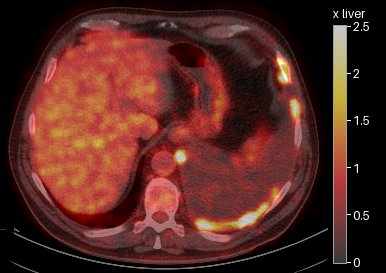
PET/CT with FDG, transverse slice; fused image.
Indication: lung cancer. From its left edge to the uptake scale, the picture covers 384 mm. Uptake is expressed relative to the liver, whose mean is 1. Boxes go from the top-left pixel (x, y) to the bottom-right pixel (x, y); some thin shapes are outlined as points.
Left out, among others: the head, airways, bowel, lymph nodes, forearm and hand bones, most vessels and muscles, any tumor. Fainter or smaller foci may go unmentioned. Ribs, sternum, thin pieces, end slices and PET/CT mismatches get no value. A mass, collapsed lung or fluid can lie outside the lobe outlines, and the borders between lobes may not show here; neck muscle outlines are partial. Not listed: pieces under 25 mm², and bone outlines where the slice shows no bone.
Level of the lung bases and upper abdomen.
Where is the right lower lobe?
Outline (142, 162) (137, 202) (125, 220) (115, 226) (83, 225) (67, 216) (57, 204) (79, 214) (109, 212) (123, 203) (133, 189) (136, 172).
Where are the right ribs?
At (45, 59) to (55, 83) and (29, 114) to (34, 134) and (33, 174) to (50, 201) and (88, 225) to (125, 236).
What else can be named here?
Left ribs: (279, 63) to (290, 84) and (294, 120) to (300, 148) and (265, 183) to (289, 214) and (198, 232) to (229, 241)
Vertebrae (parts of two levels): (133, 179) to (183, 236) and (154, 237) to (159, 248); mean uptake 1.0 times the liver's
Inferior vena cava: (133, 130) to (144, 138)
Stomach: (168, 41) to (228, 138); mean uptake 0.6 times the liver's
Left deep back muscles: (162, 232) to (202, 250); mean uptake 0.4 times the liver's
Spleen: (245, 139) to (255, 145)
Right deep back muscles: (113, 230) to (153, 246); mean uptake 0.3 times the liver's
Aorta: (151, 151) to (175, 175); mean uptake 0.8 times the liver's
Liver: (35, 34) to (174, 211); here 1.0 times the whole liver's mean
Focal uptake in the lower chest or upper abdomen, left of the midline, at (233, 205) to (266, 226): peak above 2.5 times the liver's mean, the top of the scale. There is a focus of increased uptake in the lower chest or upper abdomen, left of the midline, next to the aorta (peak above 2.5 times the liver's mean, the top of the scale), at (176, 151) to (184, 161). There is a focus of increased uptake at the edge of a left rib (peak above 2.5 times the liver's mean, the top of the scale), at (279, 72) to (286, 81). A focus of increased uptake lies in the lower chest or upper abdomen, left of the midline, at (292, 101) to (298, 115); peak above 2.5 times the liver's mean, the top of the scale. Focal uptake in the lower chest or upper abdomen, left of the midline, next to a left rib, at (197, 221) to (212, 228): peak above 2.5 times the liver's mean, the top of the scale. A focus of increased uptake lies at the edge of a left rib, at (278, 60) to (285, 68); peak above 2.5 times the liver's mean, the top of the scale.